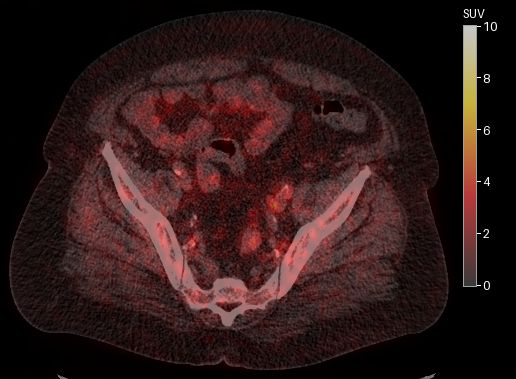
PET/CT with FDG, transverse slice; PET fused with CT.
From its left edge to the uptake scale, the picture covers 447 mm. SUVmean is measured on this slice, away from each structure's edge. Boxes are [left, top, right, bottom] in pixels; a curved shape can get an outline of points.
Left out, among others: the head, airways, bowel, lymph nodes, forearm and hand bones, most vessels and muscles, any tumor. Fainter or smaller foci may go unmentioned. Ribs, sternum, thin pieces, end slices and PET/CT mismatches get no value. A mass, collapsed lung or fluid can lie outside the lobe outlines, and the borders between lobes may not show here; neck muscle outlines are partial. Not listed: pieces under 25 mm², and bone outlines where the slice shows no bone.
The slice passes through the pelvis.
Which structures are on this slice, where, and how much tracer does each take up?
On this slice:
- Left iliac artery: [282, 185, 292, 197]
- Right iliac artery: [173, 161, 184, 174]
- Left iliac vein: [274, 193, 286, 210]
- Right iliac vein: [179, 173, 190, 190]
- Left deep back muscles: [241, 313, 257, 326]
- Right deep back muscles: [201, 312, 218, 323]
- Left gluteus maximus: [274, 262, 392, 331]; SUVmean about 0.8
- Right gluteus maximus: [64, 247, 181, 324]; SUVmean about 0.8
- Left gluteus medius: [316, 193, 401, 269]; SUVmean about 1.0
- Right gluteus medius: outline 82,178 92,182 96,200 107,217 153,251 158,256 158,263 145,266 74,237 71,216 77,182; SUVmean about 1.3
- Left gluteus minimus: outline 367,181 374,181 380,192 366,217 352,232 334,243 327,243 331,231 351,214 359,191; SUVmean about 1.1
- Right gluteus minimus: outline 96,164 104,165 116,197 143,225 146,237 136,234 108,209 94,180; SUVmean about 1.1
- Left iliopsoas: [290, 165, 358, 221]; SUVmean about 1.2
- Right iliopsoas: [121, 156, 178, 214]; SUVmean about 1.3
- Left ilium: outline 365,167 370,174 364,179 349,214 321,239 289,289 278,297 282,261 299,228 323,213 355,183; SUVmean about 2.0
- Right ilium: outline 105,142 109,142 113,155 136,189 172,228 183,262 177,287 168,278 147,228 131,214 117,192 110,167 102,154; SUVmean about 1.8
- Sacrum: [181, 264, 278, 326]; SUVmean about 1.8